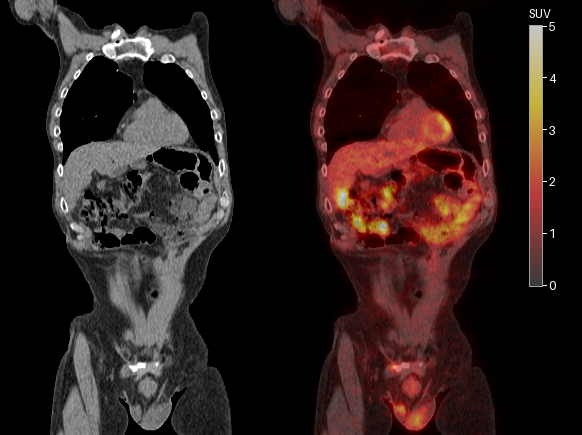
PET/CT with FDG, coronal slice; left: CT; right: fused PET/CT.
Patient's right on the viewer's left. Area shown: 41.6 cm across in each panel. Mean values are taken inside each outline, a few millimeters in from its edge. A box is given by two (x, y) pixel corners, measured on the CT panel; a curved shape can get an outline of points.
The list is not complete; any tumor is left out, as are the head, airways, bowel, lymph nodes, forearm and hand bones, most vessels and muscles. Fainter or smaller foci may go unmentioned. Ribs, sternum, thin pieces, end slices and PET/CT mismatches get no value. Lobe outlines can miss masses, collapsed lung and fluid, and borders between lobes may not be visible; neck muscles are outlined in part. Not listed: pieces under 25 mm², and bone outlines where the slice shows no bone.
The plane lies in the front part of the trunk.
Liver (63, 142)-(157, 207): SUVmean about 1.9 away from the focus. Left lower lobe: (212, 154)-(217, 162). The right lower lobe is at outline (82, 139) (89, 139) (90, 141) (87, 141) (86, 143) (81, 143) (80, 145) (75, 145) (72, 149) (69, 150) (69, 153) (67, 154) (63, 162) (64, 152) (75, 142) (81, 141). Right middle lobe, (60, 94)-(131, 151), SUVmean about 0.4. Left upper lobe, (144, 62)-(215, 155), SUVmean about 0.4. The right upper lobe is at (68, 58)-(135, 102), SUVmean about 0.3. Stomach (146, 148)-(186, 168): SUVmean about 0.9. Myocardium, (158, 112)-(189, 145), SUVmean about 2.0. The left ventricle is at (165, 118)-(185, 140), SUVmean about 2.2. Right ventricle (124, 97)-(168, 145): SUVmean about 1.4. The right pubic bone near the pubic tubercle is at (129, 362)-(144, 370). The right clavicle is at (112, 30)-(119, 38). Sternum at (114, 37)-(150, 59). Right ribs: (87, 52)-(92, 61) and (74, 69)-(80, 78) and (61, 88)-(67, 96) and (56, 109)-(60, 115) and (54, 127)-(59, 136) and (57, 165)-(62, 175) and (61, 197)-(67, 211) and (70, 223)-(72, 228). Left ribs at (165, 54)-(173, 63) and (185, 69)-(191, 78) and (201, 92)-(206, 98) and (211, 111)-(216, 119) and (215, 133)-(220, 141) and (218, 159)-(224, 175) and (222, 191)-(227, 200).
Focal uptake at the edge of the liver, at (74, 191)-(82, 207): peak over SUV 5, where the scale ends.
There is also increased uptake at (114, 221)-(122, 230) and (90, 219)-(96, 226) (brightest of these: peak over SUV 5, where the scale ends), outside the named organs.